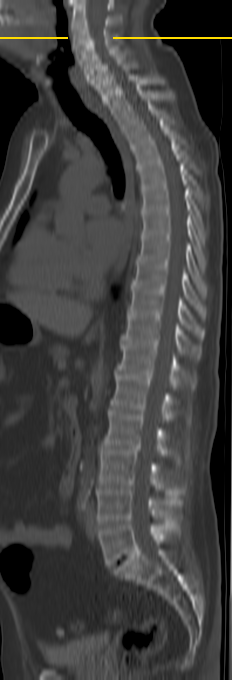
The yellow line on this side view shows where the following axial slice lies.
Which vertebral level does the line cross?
The slice is at C3.
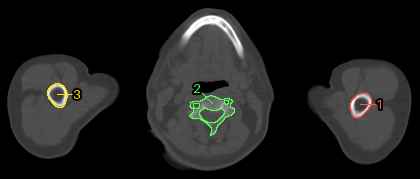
Axial CT, bone window.
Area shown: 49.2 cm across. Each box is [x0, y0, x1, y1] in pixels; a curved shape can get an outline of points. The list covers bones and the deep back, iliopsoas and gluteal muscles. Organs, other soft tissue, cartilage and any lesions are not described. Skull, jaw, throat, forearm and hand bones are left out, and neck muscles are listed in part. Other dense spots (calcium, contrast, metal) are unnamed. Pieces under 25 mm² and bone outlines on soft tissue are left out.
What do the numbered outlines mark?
1: left humerus
2: C3 vertebra
3: right humerus